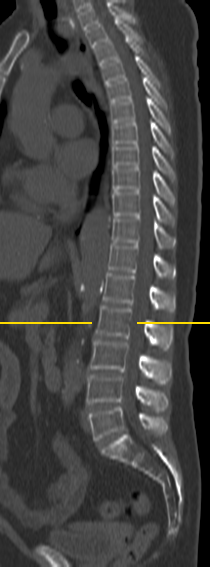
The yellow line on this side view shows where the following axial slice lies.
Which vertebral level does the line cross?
The line crosses the L2 vertebral body.
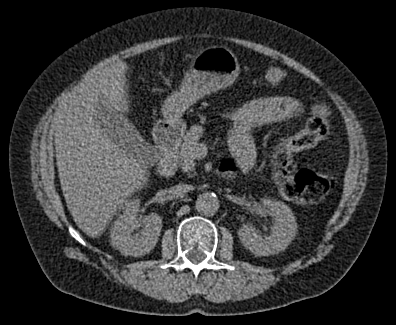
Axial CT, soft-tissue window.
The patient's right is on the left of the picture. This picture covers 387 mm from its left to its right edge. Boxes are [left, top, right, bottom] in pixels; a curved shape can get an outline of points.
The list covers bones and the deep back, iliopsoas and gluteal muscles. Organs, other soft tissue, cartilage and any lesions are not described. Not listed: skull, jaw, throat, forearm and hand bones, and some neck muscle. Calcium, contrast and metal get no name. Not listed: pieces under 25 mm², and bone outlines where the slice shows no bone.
Structures:
- L2: [162, 216, 233, 275]
- Right rib 11: [69, 227, 84, 243]
- Left paraspinal muscles: [202, 270, 265, 300]
- Right paraspinal muscles: [125, 272, 192, 300]
- Left psoas muscle: [220, 229, 232, 258]
- Right psoas muscle: [162, 230, 173, 255]